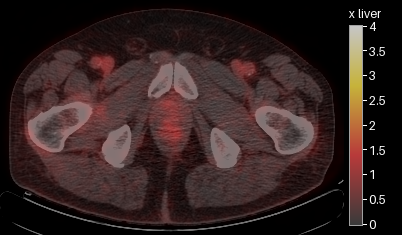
PET/CT with FDG, transverse slice; fused image.
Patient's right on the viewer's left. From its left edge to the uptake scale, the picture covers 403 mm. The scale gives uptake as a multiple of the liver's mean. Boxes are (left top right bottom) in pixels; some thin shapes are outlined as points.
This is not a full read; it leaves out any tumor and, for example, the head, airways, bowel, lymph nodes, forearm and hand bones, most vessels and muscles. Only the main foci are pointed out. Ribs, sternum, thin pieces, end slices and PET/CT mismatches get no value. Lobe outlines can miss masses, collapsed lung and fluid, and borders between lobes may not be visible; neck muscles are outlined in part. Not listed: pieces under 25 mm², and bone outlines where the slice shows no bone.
The slice passes through the pelvis.
The left femoral artery is at (245 63 252 73). The right femoral artery is at (90 57 100 67). Left femoral vein: (235 63 240 69). The right femoral vein is at (101 57 113 70). Left gluteus maximus, (187 157 286 206), mean uptake 0.2 times the liver's. Right gluteus maximus (43 154 146 207): mean uptake 0.3 times the liver's. Left iliopsoas (257 79 277 101): mean uptake 0.2 times the liver's. The right iliopsoas is at (64 71 88 92), mean uptake 0.2 times the liver's. Left ischium (211 128 238 168): mean uptake 0.2 times the liver's. The left pubic bone is at (174 62 197 99), mean uptake 0.3 times the liver's. The right ischium is at (102 125 130 167), mean uptake 0.2 times the liver's. Right pubic bone (148 64 172 97): mean uptake 0.2 times the liver's. Left femur (254 105 312 153): mean uptake 0.2 times the liver's. The right femur is at (28 100 93 151), mean uptake 0.3 times the liver's.